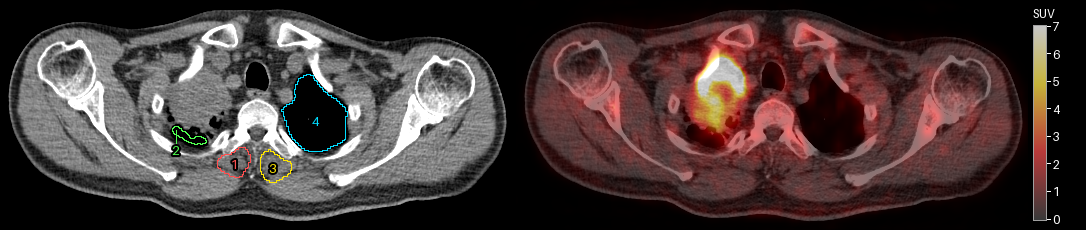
18F-FDG PET/CT, axial slice; CT on the left, PET fused with CT on the right.
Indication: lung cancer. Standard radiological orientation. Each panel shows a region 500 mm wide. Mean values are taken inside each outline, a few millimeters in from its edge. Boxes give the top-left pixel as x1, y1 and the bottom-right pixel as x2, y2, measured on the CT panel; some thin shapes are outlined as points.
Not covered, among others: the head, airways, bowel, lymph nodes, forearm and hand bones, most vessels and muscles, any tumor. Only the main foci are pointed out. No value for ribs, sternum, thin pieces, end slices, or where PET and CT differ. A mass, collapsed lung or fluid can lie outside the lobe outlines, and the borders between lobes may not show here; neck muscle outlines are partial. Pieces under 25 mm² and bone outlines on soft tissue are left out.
The slice passes through the thoracic inlet.
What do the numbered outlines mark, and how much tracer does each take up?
1: right deep back muscles, SUVmean about 0.9
2: right upper lobe
3: left deep back muscles, SUVmean about 0.8
4: left upper lobe, SUVmean about 0.4
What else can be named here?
Left clavicle: x1=277 y1=23 x2=321 y2=47; SUVmean about 1.8
Right clavicle: x1=200 y1=24 x2=237 y2=46; SUVmean about 1.6
Left humerus: x1=415 y1=56 x2=474 y2=117; SUVmean about 0.8
Right humerus: x1=38 y1=41 x2=95 y2=100; SUVmean about 0.8
Left scapula: outline 413,94 428,112 441,119 425,124 415,140 379,166 345,184 334,181 332,175 347,174 373,164 393,149; SUVmean about 1.6
Right scapula: outline 95,81 103,89 104,125 113,141 148,166 162,172 172,171 172,178 166,180 127,157 96,128 84,110 70,105 70,100 84,95; SUVmean about 1.7
Vertebrae (parts of two levels): x1=238 y1=100 x2=277 y2=125 and x1=223 y1=124 x2=248 y2=153 and x1=264 y1=126 x2=291 y2=157; SUVmean about 1.9
Right ribs: outline 199,40 205,44 202,65 193,76 180,80 181,75 191,68 195,52 194,43 and x1=152 y1=95 x2=162 y2=113 and x1=152 y1=131 x2=188 y2=154 and x1=198 y1=131 x2=229 y2=156
Left ribs: x1=311 y1=55 x2=331 y2=91 and x1=349 y1=106 x2=359 y2=120 and x1=278 y1=126 x2=300 y2=153 and x1=320 y1=137 x2=359 y2=159
Increased uptake in the chest, right of the midline covers x1=176 y1=47 x2=233 y2=136 (peak over SUV 7, where the scale ends).